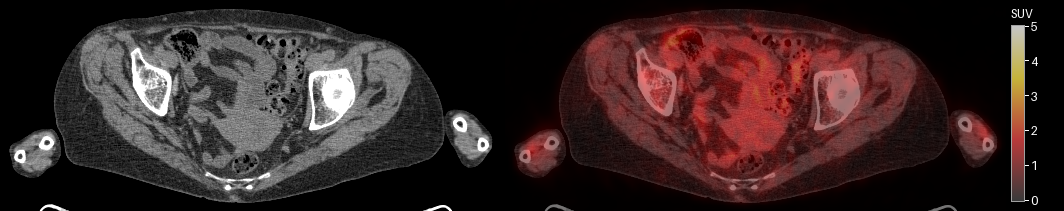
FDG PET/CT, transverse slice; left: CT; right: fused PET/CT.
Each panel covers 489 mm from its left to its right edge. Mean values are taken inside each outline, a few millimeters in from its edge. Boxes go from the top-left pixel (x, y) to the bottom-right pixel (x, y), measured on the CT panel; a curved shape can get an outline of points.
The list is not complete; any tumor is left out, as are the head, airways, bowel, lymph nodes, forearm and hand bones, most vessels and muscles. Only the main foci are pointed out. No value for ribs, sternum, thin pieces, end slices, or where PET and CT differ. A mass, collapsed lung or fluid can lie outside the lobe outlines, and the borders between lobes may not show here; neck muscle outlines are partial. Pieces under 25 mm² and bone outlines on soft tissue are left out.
The slice passes through the pelvis.
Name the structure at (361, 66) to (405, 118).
Left gluteus medius, mean SUV 0.8.
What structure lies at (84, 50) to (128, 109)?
Right gluteus medius, mean SUV 0.8.
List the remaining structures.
Left gluteus maximus: outline (386, 114) (391, 116) (382, 127) (343, 152) (288, 178) (276, 176) (281, 165) (295, 154) (308, 150) (358, 120); mean SUV 0.6
Left external iliac or femoral vein: (306, 53) to (323, 70)
Left gluteus minimus: outline (372, 63) (380, 68) (376, 92) (362, 109) (346, 116) (347, 110) (363, 89) (367, 68); mean SUV 0.8
Sacrum: outline (206, 171) (207, 173) (212, 174) (213, 176) (215, 176) (216, 177) (220, 177) (221, 179) (232, 179) (233, 180) (240, 180) (241, 179) (255, 179) (256, 177) (262, 176) (263, 174) (265, 174) (266, 173) (269, 173) (269, 176) (264, 176) (263, 178) (258, 178) (257, 179) (253, 179) (251, 183) (251, 189) (247, 189) (246, 185) (245, 184) (240, 184) (239, 186) (232, 186) (230, 187) (229, 189) (224, 189) (224, 183) (223, 182) (221, 182) (219, 179) (216, 179) (215, 178) (213, 178) (212, 176) (206, 175)
Left iliopsoas muscle: (321, 45) to (366, 69); mean SUV 1.1
Right iliac bone: (130, 50) to (171, 115); mean SUV 1.3
Right external iliac vein: (167, 53) to (177, 67)
Right iliopsoas muscle: outline (124, 36) (131, 37) (146, 50) (169, 54) (171, 65) (165, 70) (158, 69) (150, 64) (138, 49) (130, 47) (124, 41); mean SUV 1.5
Left iliac bone and acetabulum: (309, 66) to (354, 129); mean SUV 0.9
Left external iliac or femoral artery: (324, 50) to (334, 61)
Right gluteus maximus: outline (101, 100) (145, 126) (159, 142) (183, 154) (199, 168) (205, 179) (193, 178) (127, 141) (101, 112); mean SUV 0.7
Right external iliac artery: (155, 46) to (163, 50)
Right gluteus minimus: outline (110, 48) (117, 48) (122, 54) (123, 72) (142, 107) (130, 101) (107, 72); mean SUV 0.8